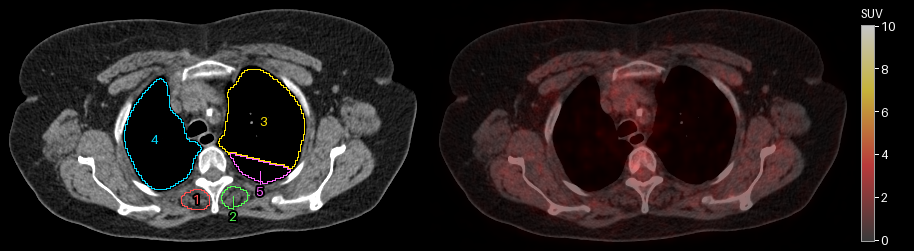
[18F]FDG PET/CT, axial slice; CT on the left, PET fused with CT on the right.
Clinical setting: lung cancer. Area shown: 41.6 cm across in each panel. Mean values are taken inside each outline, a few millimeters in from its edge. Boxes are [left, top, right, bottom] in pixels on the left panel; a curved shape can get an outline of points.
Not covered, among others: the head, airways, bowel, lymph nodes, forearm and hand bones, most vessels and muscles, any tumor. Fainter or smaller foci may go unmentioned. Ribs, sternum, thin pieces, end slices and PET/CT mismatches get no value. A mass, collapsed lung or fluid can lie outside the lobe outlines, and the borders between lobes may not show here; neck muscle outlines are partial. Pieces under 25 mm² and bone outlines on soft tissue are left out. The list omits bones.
Chest.
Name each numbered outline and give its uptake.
1: right deep back muscles, SUVmean about 0.8
2: left deep back muscles, SUVmean about 0.7
3: left upper lobe, SUVmean about 0.4
4: right upper lobe, SUVmean about 0.5
5: left lower lobe, SUVmean about 0.4